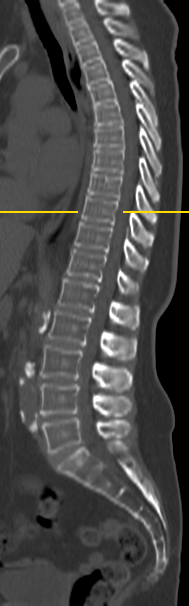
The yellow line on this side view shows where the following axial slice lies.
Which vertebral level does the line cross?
The line crosses the T10 vertebral body.
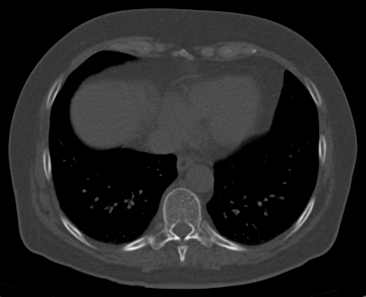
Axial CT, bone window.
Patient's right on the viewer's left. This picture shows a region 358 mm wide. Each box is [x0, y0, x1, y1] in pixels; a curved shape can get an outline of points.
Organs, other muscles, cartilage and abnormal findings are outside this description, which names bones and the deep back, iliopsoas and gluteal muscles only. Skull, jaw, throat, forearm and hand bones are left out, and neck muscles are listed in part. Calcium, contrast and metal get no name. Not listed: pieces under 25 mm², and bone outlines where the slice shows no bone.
Structures:
- Part of T9: [178, 245, 187, 259]
- T10 vertebra: [151, 188, 210, 249]
- Left 7th rib: [305, 79, 321, 107]
- Left 8th rib: [319, 136, 324, 164]
- Left 9th rib: [282, 199, 314, 241]
- Left 10th rib: outline 203,223 219,236 243,249 228,249 216,243 203,228
- Right 7th rib: [47, 79, 60, 109]
- Right 8th rib: [44, 151, 50, 181]
- Right 9th rib: [62, 217, 95, 249]
- Right 10th rib: [124, 236, 151, 250]
- Sternum: [180, 51, 186, 55]
- Left deep back muscles: [187, 243, 237, 267]
- Right deep back muscles: [128, 247, 177, 266]